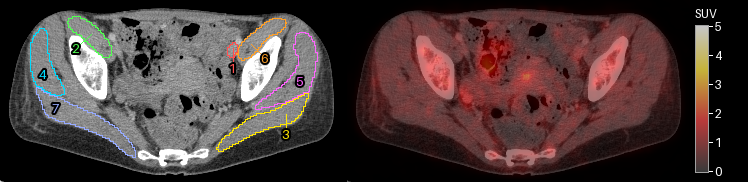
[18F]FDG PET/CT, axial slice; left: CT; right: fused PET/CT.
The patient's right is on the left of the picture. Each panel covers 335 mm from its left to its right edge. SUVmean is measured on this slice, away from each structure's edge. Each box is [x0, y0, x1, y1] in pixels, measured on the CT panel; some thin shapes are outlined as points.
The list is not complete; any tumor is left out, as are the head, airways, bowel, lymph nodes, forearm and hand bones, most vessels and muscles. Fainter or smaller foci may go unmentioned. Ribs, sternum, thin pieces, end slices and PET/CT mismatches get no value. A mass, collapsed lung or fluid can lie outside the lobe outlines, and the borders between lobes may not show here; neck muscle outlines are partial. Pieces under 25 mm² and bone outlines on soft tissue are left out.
Pelvic level.
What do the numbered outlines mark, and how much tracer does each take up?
1: left external iliac vein
2: right iliopsoas, SUVmean about 0.7
3: left gluteus maximus, SUVmean about 0.6
4: right gluteus medius, SUVmean about 0.7
5: left gluteus medius, SUVmean about 0.7
6: left iliopsoas, SUVmean about 0.7
7: right gluteus maximus, SUVmean about 0.6
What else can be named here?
Left external iliac artery: [235, 36, 241, 44]
Right external iliac artery: [109, 33, 115, 40]
Right external iliac vein: [113, 42, 120, 55]
Left gluteus minimus: outline 289,35 294,35 294,61 291,69 277,87 264,94 281,63 284,42; SUVmean about 0.7
Right gluteus minimus: outline 56,27 63,38 64,58 81,89 62,77 50,55 48,42; SUVmean about 0.7
Left ilium: [241, 36, 280, 100]; SUVmean about 1.4
Right ilium and acetabulum: [68, 36, 106, 98]; SUVmean about 1.5
Sacrum: [138, 149, 208, 164]